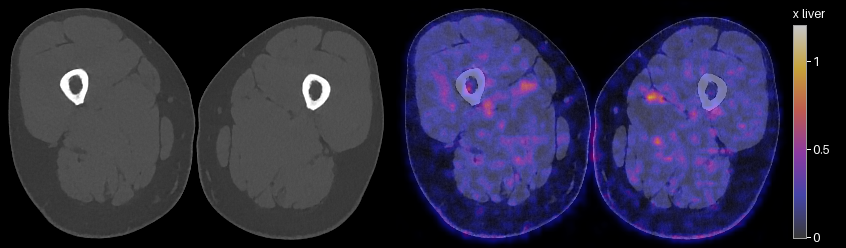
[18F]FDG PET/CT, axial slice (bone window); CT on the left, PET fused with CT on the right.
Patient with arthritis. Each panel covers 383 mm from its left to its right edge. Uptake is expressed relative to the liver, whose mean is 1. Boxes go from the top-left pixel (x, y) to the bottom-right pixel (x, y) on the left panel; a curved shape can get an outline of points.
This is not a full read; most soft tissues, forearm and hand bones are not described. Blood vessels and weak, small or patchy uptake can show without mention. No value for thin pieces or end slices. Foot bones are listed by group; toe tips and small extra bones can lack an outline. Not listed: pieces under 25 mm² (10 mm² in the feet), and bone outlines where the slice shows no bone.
The slice passes through the thighs.
Left femur (302, 72) to (331, 109): mean uptake 0.2 times the liver's. Right femur (60, 67) to (89, 104): mean uptake 0.2 times the liver's.